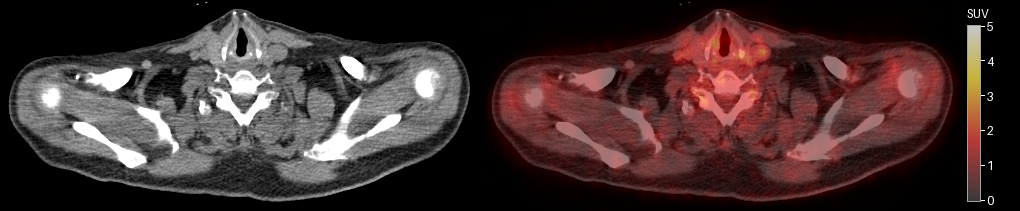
18F-FDG PET/CT, axial slice; left: CT; right: fused PET/CT.
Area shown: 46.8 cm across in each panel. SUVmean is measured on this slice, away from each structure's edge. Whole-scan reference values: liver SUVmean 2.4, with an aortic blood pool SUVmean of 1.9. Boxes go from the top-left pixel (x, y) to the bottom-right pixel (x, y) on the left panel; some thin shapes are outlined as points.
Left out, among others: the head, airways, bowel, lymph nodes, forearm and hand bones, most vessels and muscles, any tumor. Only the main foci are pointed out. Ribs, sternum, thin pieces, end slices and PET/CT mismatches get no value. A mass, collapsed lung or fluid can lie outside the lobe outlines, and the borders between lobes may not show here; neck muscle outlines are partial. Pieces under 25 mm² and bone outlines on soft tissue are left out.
Lower neck.
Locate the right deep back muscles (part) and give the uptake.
At (205, 112) to (235, 145); SUVmean 1.0.
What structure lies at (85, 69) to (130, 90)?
Right clavicle, SUVmean 0.8.
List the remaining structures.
Left scapula: outline (355, 103) (359, 108) (351, 115) (347, 124) (350, 129) (345, 133) (351, 139) (364, 135) (391, 114) (402, 116) (394, 125) (363, 140) (351, 156) (326, 159) (309, 156) (306, 151) (335, 133) (341, 117) (350, 104); SUVmean 0.8
Left clavicle: (341, 57) to (370, 80); SUVmean 0.5
Left humerus: (413, 66) to (438, 101); SUVmean 0.9
Right scapula: outline (72, 121) (91, 125) (111, 142) (140, 154) (144, 160) (132, 166) (126, 165) (105, 144) (75, 130) (70, 124) and outline (139, 111) (159, 113) (178, 148) (173, 149) (173, 143) (168, 140) (158, 140) (155, 124) (149, 117) (140, 115); SUVmean 0.8
Left deep back muscles (part): (252, 110) to (281, 146); SUVmean 1.0
Vertebrae (parts of three levels): (215, 70) to (274, 91) and outline (208, 89) (223, 90) (241, 113) (246, 113) (261, 93) (272, 90) (278, 94) (259, 108) (247, 125) (239, 125) (229, 109) (216, 105) (218, 99) and (199, 101) to (209, 114); SUVmean 1.8
Right humerus: (40, 84) to (62, 111)
Right thyroid lobe: (212, 49) to (219, 63)